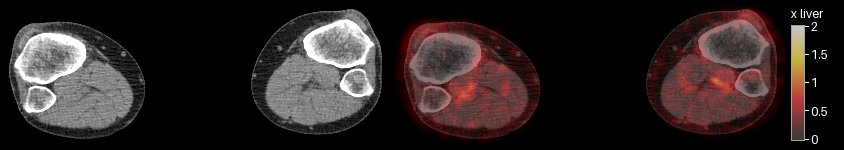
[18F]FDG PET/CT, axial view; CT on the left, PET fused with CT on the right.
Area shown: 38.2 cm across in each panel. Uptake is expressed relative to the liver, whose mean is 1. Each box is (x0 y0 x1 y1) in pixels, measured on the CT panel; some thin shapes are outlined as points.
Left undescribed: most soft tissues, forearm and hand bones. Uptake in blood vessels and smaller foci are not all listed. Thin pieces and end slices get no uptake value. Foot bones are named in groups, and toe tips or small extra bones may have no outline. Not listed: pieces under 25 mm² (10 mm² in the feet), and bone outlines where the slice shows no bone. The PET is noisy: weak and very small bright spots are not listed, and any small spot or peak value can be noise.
At or near the knees.
On this slice:
- Left fibula: (340 68 372 96); mean uptake 0.2 times the liver's
- Right fibula: (25 85 55 112); mean uptake 0.1 times the liver's
- Left tibia: (303 19 372 68); mean uptake 0.1 times the liver's
- Right tibia: (15 32 85 85); mean uptake 0.1 times the liver's